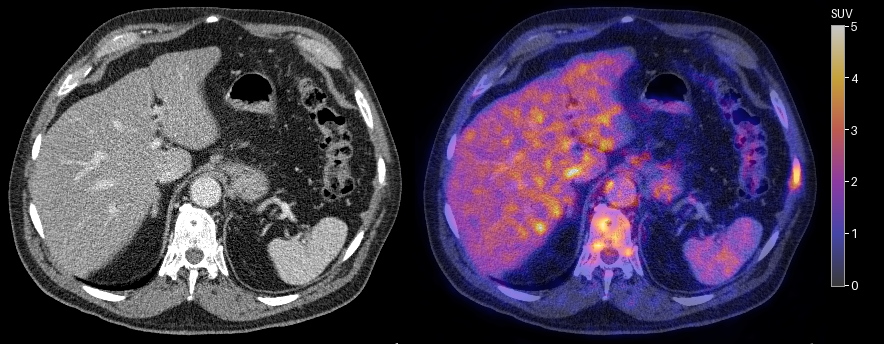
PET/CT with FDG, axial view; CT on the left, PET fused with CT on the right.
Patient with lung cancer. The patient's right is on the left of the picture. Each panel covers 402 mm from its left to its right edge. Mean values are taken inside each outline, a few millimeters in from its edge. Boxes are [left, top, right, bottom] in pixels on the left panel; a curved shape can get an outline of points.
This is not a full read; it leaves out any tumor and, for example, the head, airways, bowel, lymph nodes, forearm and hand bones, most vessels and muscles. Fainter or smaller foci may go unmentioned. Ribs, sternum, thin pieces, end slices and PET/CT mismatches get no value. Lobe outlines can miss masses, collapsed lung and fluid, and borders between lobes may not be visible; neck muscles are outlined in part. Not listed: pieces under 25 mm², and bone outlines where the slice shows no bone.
Abdominal level.
The right adrenal gland is at [150, 194, 160, 216]. The liver is at [33, 46, 222, 273], SUVmean 2.4 outside the focus. Right lower lobe: [96, 269, 156, 290]. Spleen [267, 217, 346, 284]: SUVmean 1.9. Stomach [226, 71, 277, 117] and [220, 160, 269, 200]: SUVmean 1.1. The aorta is at [190, 175, 220, 207], SUVmean 2.1. Inferior vena cava at [158, 168, 182, 182]. The portal and splenic vein is at [150, 134, 163, 148] and [281, 203, 296, 220] and [153, 106, 163, 119]. Left deep back muscles [197, 277, 256, 316]: SUVmean 0.8. The right deep back muscles are at [127, 277, 185, 313], SUVmean 0.7. Vertebrae (parts of two levels) [168, 205, 217, 279] and [188, 271, 197, 291]: SUVmean 3.0. The right ribs are at [58, 75, 75, 94] and [32, 135, 40, 159] and [30, 204, 43, 237] and [159, 249, 173, 275] and [84, 288, 123, 300]. The left ribs are at [357, 92, 373, 127] and [378, 160, 383, 182] and [343, 232, 362, 260] and [215, 247, 227, 275] and [258, 295, 296, 305].
Focal uptake over the liver, at [122, 223, 128, 231]: peak above SUV 5, the top of the scale.